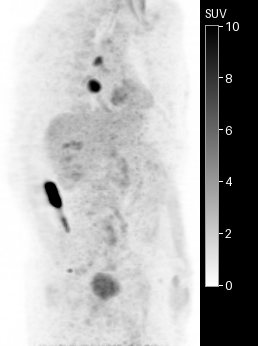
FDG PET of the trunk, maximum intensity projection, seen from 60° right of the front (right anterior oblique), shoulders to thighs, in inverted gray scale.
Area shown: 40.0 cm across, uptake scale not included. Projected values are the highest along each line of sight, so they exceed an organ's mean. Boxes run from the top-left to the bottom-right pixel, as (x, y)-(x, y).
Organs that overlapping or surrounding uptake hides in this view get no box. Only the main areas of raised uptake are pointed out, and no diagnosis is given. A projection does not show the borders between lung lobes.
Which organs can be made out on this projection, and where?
[{"structure": "liver", "location": "(43, 107)-(149, 195)", "uptake": "projected value about SUV 2.6"}, {"structure": "right kidney", "location": "(54, 131)-(89, 186)", "uptake": "peak SUV 5.6 in this picture"}, {"structure": "left kidney", "location": "(93, 129)-(133, 192)", "uptake": "peak SUV 4.4 in this picture"}, {"structure": "urinary bladder", "location": "(88, 272)-(124, 304)", "uptake": "peak SUV 6.7 in this picture"}]
An area of increased uptake lies at the level of the abdomen, 21 cm right of the midline, covering (42, 180)-(63, 211); peak over SUV 10, where the scale ends. Focal uptake in the right lung field, in or next to the right middle lobe, at (85, 78)-(103, 94): peak over SUV 10, where the scale ends. There is a focus of increased uptake in the chest, near the midline (peak SUV 8.0 in this picture), at (92, 55)-(106, 70). A focus of increased uptake lies in or next to an elbow, forearm or hand, at (60, 215)-(70, 232); peak SUV 6.7 in this picture. A focus of increased uptake lies in the lower neck or upper chest, left of the midline, at (138, 0)-(145, 13); peak SUV 4.3 in this picture. Focal uptake in the chest, right of the midline, at (105, 36)-(113, 43): peak SUV 4.1 in this picture.